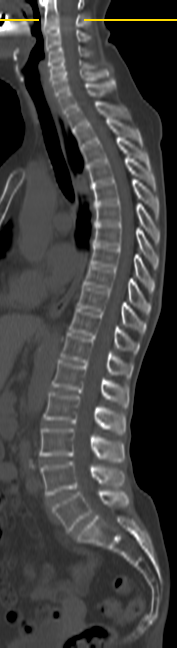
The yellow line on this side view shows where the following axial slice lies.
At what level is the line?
The line crosses the C2 vertebral body.
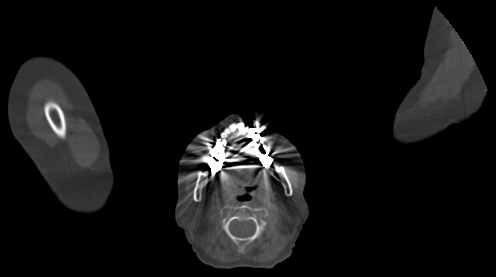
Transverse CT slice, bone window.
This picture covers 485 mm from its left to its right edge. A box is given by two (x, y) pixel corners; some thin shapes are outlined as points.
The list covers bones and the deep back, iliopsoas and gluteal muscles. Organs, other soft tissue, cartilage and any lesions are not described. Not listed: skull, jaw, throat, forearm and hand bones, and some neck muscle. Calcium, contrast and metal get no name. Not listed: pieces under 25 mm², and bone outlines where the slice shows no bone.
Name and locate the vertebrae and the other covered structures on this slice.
The C2 vertebra is at (221, 205)-(267, 252). Right humerus: (44, 99)-(66, 138).